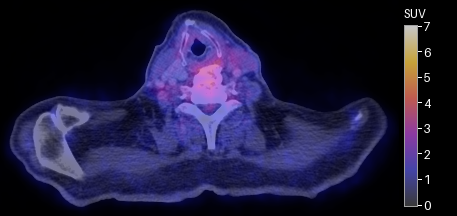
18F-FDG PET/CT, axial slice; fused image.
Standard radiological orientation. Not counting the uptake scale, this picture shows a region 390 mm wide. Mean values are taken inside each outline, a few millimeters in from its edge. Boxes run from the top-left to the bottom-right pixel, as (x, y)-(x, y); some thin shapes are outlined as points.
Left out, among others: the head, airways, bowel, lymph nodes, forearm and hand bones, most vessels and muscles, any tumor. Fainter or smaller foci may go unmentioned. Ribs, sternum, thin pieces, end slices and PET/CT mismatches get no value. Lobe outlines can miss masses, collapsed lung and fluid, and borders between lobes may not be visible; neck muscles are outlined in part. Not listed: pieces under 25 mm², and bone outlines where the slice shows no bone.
Lower neck.
[{"structure": "right thyroid lobe", "location": "(171, 59)-(180, 66)"}, {"structure": "left deep back muscles (part)", "location": "(218, 119)-(243, 152)", "uptake": "SUVmean 1.2"}, {"structure": "right deep back muscles (part)", "location": "(178, 121)-(203, 152)", "uptake": "SUVmean 1.3"}, {"structure": "right clavicle", "location": "(56, 105)-(89, 130)", "uptake": "SUVmean 0.5"}, {"structure": "right scapula", "location": "(34, 113)-(84, 178)", "uptake": "SUVmean 0.5"}, {"structure": "cervical vertebrae (parts of three levels)", "location": "(196, 65)-(218, 77) and (181, 72)-(234, 101) and outline (222, 96) (226, 96) (224, 102) (235, 99) (240, 106) (230, 109) (218, 121) (214, 149) (210, 149) (207, 133) (199, 119) (190, 112) (176, 109) (184, 102) (194, 105) (204, 115) (214, 115) (224, 103) (218, 101)", "uptake": "SUVmean 2.4"}]